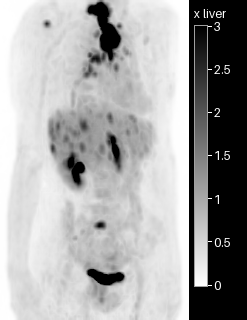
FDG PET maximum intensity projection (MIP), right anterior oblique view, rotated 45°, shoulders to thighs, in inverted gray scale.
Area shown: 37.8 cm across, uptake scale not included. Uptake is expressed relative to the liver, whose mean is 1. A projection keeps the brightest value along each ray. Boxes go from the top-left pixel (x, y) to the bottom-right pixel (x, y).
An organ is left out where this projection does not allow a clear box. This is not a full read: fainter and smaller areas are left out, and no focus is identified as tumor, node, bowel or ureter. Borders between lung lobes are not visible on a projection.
| Structure | Location | Uptake |
|---|---|---|
| liver | (46, 104) to (153, 180) | projected value about 1.2 x the liver's mean |
| left kidney | (99, 124) to (130, 180) | peak above 3 times the liver's mean, the top of the scale |
| right kidney | (55, 149) to (90, 193) | peak above 3 times the liver's mean, the top of the scale |
| urinary bladder | (84, 264) to (125, 288) | peak above 3 times the liver's mean, the top of the scale |
Increased uptake in the chest, near the midline covers (85, 0) to (122, 63) (peak above 3 times the liver's mean, the top of the scale). A focus of increased uptake lies over the sacrum, at (94, 222) to (105, 228); peak above 3 times the liver's mean, the top of the scale. There is a focus of increased uptake over the liver (peak uptake 2.3 times the liver's mean), at (81, 123) to (86, 129). Focal uptake in the chest, right of the midline, at (82, 64) to (96, 78): peak uptake 2.2 times the liver's mean. Focal uptake in the left lung field, in or next to the left upper lobe, at (113, 63) to (119, 72): peak uptake 2.0 times the liver's mean.